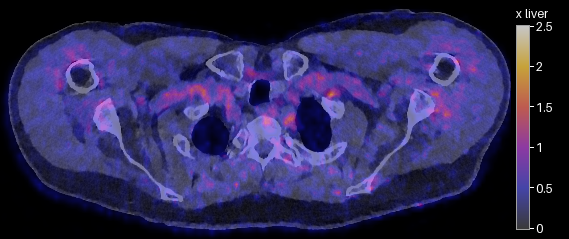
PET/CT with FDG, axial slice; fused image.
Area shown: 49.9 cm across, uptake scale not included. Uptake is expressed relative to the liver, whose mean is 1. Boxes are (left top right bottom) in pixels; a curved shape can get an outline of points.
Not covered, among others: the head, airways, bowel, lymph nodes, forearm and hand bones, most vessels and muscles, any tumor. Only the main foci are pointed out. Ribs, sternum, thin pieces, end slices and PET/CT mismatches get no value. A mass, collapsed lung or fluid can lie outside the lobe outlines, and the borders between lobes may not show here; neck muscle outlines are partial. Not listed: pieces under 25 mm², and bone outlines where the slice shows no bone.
Lower neck and top of the chest.
Anatomy and uptake:
- Left upper lobe: (294 96 334 153); mean uptake 0.3 times the liver's
- Right upper lobe: (188 114 230 156); mean uptake 0.2 times the liver's
- Left thyroid lobe: (271 80 285 96)
- Right thyroid lobe: (238 82 250 95)
- Left deep back muscles: (268 160 296 187); mean uptake 0.3 times the liver's
- Right deep back muscles: (222 160 258 188); mean uptake 0.4 times the liver's
- Left clavicle: (283 50 305 79); mean uptake 0.4 times the liver's
- Right clavicle: (211 50 242 79); mean uptake 0.4 times the liver's
- Left humerus: (430 53 460 84); mean uptake 0.3 times the liver's
- Right humerus: (65 59 96 92); mean uptake 0.3 times the liver's
- Left scapula: outline 417,91 431,97 434,103 431,112 412,128 406,144 380,168 368,190 350,195 350,188 368,179 406,138 407,114; mean uptake 0.5 times the liver's
- Right scapula: outline 103,103 111,106 118,120 122,147 128,158 177,196 177,201 165,201 160,188 128,161 117,139 97,129 95,114; mean uptake 0.6 times the liver's
- Vertebrae (parts of two levels): (249 116 280 132) and outline 249,137 279,140 280,147 293,153 299,164 291,165 275,158 261,175 257,162 237,158 237,153 242,153 248,145; mean uptake 0.7 times the liver's
- Right ribs: (185 104 207 120) and (228 129 246 152) and (174 135 190 156)
- Left ribs: (322 98 344 117) and (283 138 346 164)